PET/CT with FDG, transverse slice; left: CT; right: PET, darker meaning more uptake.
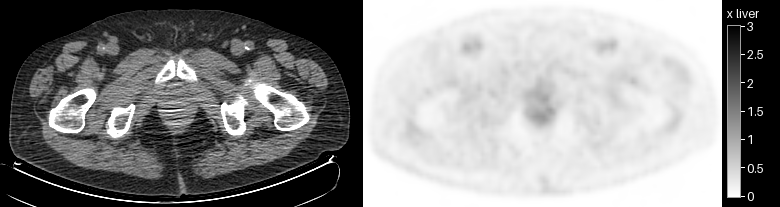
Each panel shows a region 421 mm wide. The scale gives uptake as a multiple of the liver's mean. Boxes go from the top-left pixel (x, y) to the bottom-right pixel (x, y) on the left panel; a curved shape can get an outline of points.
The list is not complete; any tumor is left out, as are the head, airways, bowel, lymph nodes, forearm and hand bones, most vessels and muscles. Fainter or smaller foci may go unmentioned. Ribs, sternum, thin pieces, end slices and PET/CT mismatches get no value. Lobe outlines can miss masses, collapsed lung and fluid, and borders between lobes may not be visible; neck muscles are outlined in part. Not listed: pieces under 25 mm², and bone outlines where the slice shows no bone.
Pelvic level.
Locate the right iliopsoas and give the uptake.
At (77, 58) to (98, 83); mean uptake 0.4 times the liver's.
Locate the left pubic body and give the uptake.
At (177, 59) to (195, 81); mean uptake 0.5 times the liver's.
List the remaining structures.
Left iliopsoas: (254, 56) to (281, 84); mean uptake 0.4 times the liver's
Right femoral vein: (106, 42) to (118, 54)
Right pubic body: (156, 60) to (174, 84)
Right femoral artery: (97, 44) to (104, 52)
Left ischium: (221, 99) to (245, 135); mean uptake 0.4 times the liver's
Right ischium: (107, 105) to (134, 137); mean uptake 0.5 times the liver's
Right gluteus maximus: (50, 137) to (160, 178); mean uptake 0.3 times the liver's
Left femur: (254, 81) to (308, 130); mean uptake 0.2 times the liver's
Left gluteus maximus: (196, 136) to (299, 177); mean uptake 0.3 times the liver's
Left femoral artery: (244, 41) to (253, 50)
Right femur: (49, 88) to (95, 132); mean uptake 0.2 times the liver's
Left femoral vein: (231, 41) to (243, 54)